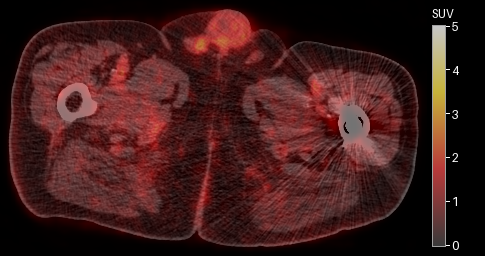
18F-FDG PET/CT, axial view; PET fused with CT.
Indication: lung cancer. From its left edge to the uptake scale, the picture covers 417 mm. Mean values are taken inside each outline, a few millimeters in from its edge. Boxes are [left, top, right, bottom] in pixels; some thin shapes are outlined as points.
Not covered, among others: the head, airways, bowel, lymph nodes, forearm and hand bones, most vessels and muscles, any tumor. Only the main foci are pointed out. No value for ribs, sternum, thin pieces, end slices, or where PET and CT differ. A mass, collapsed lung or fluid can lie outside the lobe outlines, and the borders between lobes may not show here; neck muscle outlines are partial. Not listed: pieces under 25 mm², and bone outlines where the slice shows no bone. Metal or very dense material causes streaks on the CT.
Upper thighs.
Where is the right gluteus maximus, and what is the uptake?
At [56, 142, 156, 213]; SUVmean about 0.7.
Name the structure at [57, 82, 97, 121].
Right femur, SUVmean about 0.7.
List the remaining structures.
Left gluteus maximus: [257, 171, 352, 226]; SUVmean about 0.7
Left femur: [338, 104, 369, 144]; SUVmean about 0.2